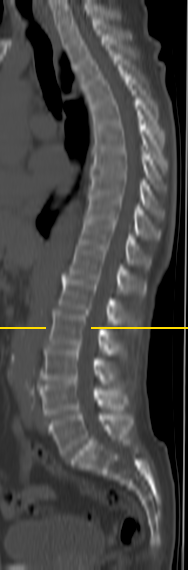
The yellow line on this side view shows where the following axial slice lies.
The line crosses the L2 vertebral body.
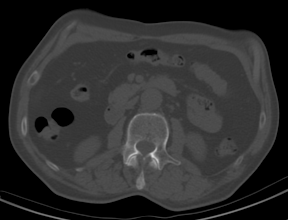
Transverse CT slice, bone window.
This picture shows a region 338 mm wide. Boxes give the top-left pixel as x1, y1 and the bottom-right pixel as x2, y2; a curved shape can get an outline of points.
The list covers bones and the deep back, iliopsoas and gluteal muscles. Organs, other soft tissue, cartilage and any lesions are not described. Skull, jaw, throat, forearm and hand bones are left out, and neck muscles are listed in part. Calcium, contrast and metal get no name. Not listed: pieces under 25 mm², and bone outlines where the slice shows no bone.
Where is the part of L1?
At x1=136 y1=173 x2=144 y2=188 and x1=128 y1=156 x2=136 y2=166 and x1=150 y1=160 x2=155 y2=166.
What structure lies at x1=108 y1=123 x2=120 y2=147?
Right psoas.
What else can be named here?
Right deep back muscles: x1=77 y1=163 x2=132 y2=191
Left 11th rib: x1=235 y1=156 x2=242 y2=164
Right 10th rib: x1=22 y1=117 x2=25 y2=134
Right 11th rib: x1=46 y1=160 x2=57 y2=170
L2 vertebra: x1=121 y1=113 x2=179 y2=169
Right 9th rib: x1=28 y1=75 x2=37 y2=84
Left deep back muscles: x1=148 y1=165 x2=203 y2=198
Left 10th rib: x1=260 y1=115 x2=265 y2=127
Left psoas: x1=171 y1=121 x2=182 y2=154